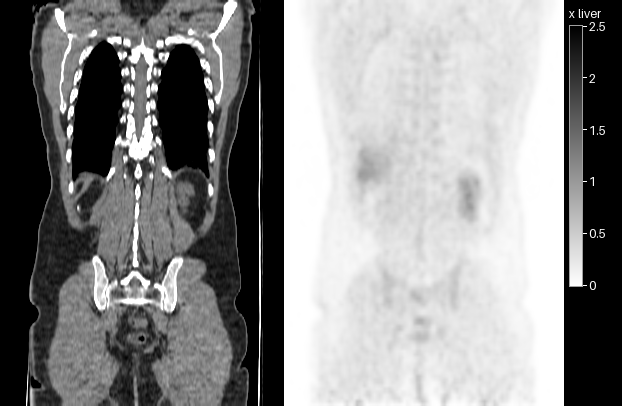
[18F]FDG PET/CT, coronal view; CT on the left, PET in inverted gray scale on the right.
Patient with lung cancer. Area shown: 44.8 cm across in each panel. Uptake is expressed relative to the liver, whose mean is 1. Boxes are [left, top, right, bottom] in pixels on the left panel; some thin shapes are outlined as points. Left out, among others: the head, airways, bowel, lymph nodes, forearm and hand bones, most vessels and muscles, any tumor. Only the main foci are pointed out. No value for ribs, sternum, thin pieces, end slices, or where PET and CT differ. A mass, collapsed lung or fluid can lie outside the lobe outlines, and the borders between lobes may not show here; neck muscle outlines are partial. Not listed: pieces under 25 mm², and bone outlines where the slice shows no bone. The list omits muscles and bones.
The plane lies in the back part of the trunk.
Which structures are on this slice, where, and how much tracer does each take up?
Left kidney at [179, 184, 193, 211]. Left lower lobe, [158, 47, 207, 171], mean uptake 0.3 times the liver's. The right lower lobe is at [72, 53, 122, 174], mean uptake 0.4 times the liver's. Right upper lobe: [91, 44, 113, 55].